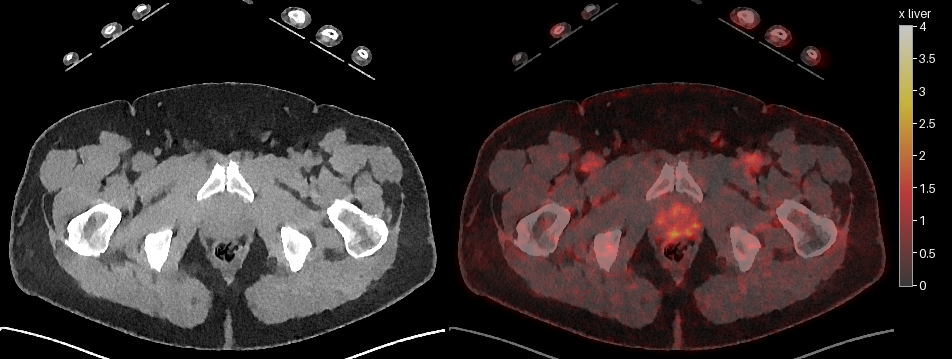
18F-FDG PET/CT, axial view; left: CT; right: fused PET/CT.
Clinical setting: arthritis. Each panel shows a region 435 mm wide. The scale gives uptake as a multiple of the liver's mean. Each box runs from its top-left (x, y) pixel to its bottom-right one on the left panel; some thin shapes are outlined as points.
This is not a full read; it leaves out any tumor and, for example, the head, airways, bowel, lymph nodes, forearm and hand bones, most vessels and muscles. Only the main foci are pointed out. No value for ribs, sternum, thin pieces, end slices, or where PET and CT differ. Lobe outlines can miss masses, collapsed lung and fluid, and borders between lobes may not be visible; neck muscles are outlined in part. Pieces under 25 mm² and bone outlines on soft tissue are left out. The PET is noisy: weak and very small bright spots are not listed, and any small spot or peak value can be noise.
The slice passes through the pelvis.
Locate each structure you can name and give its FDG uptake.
[{"structure": "left gluteus maximus", "location": "(249, 259) to (386, 321)", "uptake": "mean uptake 0.3 times the liver's"}, {"structure": "right gluteus maximus", "location": "(64, 256) to (208, 324)", "uptake": "mean uptake 0.3 times the liver's"}, {"structure": "left iliopsoas", "location": "(318, 170) to (348, 197)", "uptake": "mean uptake 0.3 times the liver's"}, {"structure": "right iliopsoas", "location": "(104, 178) to (128, 201)", "uptake": "mean uptake 0.3 times the liver's"}, {"structure": "left ischium", "location": "(280, 227) to (310, 272)", "uptake": "mean uptake 0.6 times the liver's"}, {"structure": "left pubic bone", "location": "(227, 160) to (253, 202)", "uptake": "mean uptake 0.4 times the liver's"}, {"structure": "right ischium", "location": "(145, 229) to (172, 271)", "uptake": "mean uptake 0.7 times the liver's"}, {"structure": "right pubic bone", "location": "(198, 163) to (224, 200)", "uptake": "mean uptake 0.5 times the liver's"}, {"structure": "left femur", "location": "(328, 200) to (387, 257)", "uptake": "mean uptake 0.3 times the liver's"}, {"structure": "right femur", "location": "(67, 203) to (121, 255)", "uptake": "mean uptake 0.4 times the liver's"}]